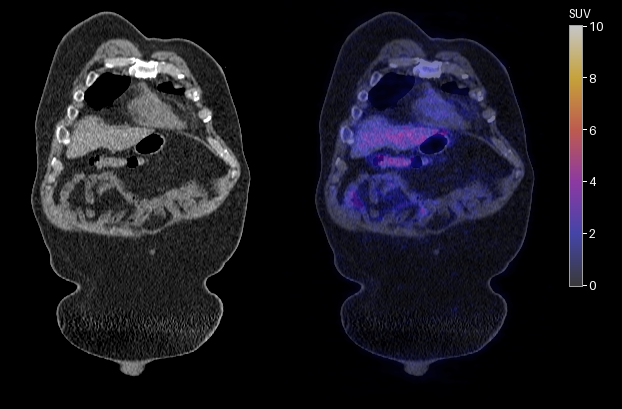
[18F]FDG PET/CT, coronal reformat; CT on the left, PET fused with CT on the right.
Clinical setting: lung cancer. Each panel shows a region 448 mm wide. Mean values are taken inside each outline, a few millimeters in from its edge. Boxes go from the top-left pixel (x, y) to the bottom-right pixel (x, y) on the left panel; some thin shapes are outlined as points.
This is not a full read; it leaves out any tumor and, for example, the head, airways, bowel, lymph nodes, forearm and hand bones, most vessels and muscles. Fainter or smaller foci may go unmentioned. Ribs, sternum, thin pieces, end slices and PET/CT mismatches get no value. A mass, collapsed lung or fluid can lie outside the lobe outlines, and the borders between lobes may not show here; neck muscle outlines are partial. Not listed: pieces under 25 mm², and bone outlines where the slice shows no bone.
The plane lies in the front part of the trunk.
[{"structure": "liver", "location": "(67, 116) to (151, 157)", "uptake": "SUVmean about 2.6"}, {"structure": "right middle lobe", "location": "(84, 83) to (128, 108)", "uptake": "SUVmean about 0.5"}, {"structure": "left upper lobe", "location": "(158, 84) to (181, 93)"}, {"structure": "right upper lobe", "location": "(92, 75) to (129, 87)"}, {"structure": "stomach", "location": "(133, 133) to (165, 153)", "uptake": "SUVmean about 1.0"}, {"structure": "right ventricle", "location": "(131, 90) to (184, 128)", "uptake": "SUVmean about 1.6"}, {"structure": "sternum", "location": "(133, 58) to (157, 78)"}, {"structure": "right ribs", "location": "(86, 73) to (97, 85) and (74, 92) to (83, 100) and (68, 107) to (77, 117) and (57, 128) to (69, 143)"}]